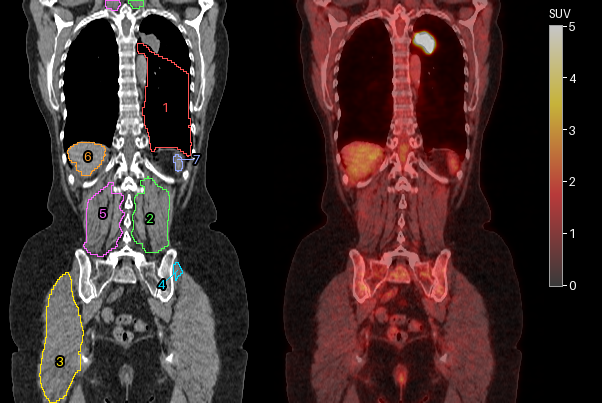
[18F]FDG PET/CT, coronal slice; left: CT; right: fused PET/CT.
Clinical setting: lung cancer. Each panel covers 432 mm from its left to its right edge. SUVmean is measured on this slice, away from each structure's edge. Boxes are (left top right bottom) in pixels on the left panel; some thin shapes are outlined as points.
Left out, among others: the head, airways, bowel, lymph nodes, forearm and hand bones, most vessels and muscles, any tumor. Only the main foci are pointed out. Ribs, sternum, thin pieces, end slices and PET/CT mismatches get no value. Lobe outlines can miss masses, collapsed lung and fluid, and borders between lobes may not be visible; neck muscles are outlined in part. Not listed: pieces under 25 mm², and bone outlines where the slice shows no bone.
The plane lies in the back part of the trunk.
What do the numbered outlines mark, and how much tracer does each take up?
1: left lower lobe, SUVmean 0.5
2: left deep back muscles, SUVmean 0.9
3: right gluteus maximus, SUVmean 0.7
4: left gluteus medius
5: right deep back muscles, SUVmean 0.9
6: liver, SUVmean 2.4
7: spleen
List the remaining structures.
Right lower lobe: (64 62 117 149); SUVmean 0.4
Left upper lobe: (140 15 188 72) and (138 39 141 42); SUVmean 0.4
Right upper lobe: (65 19 117 76); SUVmean 0.4
Aorta: (136 56 146 89)
Left gluteus maximus: (168 272 218 402); SUVmean 0.8
Right gluteus medius: (72 261 78 282)
Left ilium: (156 249 176 301); SUVmean 1.7
Left ischium: (166 354 172 361)
Right ilium: (75 249 94 303); SUVmean 1.7
Right ischium: (83 358 86 361)
Sacrum: (91 259 135 295) and (135 261 160 295); SUVmean 1.6
Left scapula: outline 199,0 211,0 212,3 203,11 198,24 199,50 204,62 203,98 201,106 198,108 197,101 201,83 198,36 194,28 184,21 191,21 199,14 201,10; SUVmean 1.0
Right scapula: outline 54,13 56,13 56,14 58,15 59,17 60,17 62,21 64,22 71,22 70,25 67,25 66,27 63,27 62,29 60,30 58,35 56,37 56,42 55,43 55,50 53,54 53,61 52,62 52,68 51,69 51,83 52,84 52,91 53,92 53,95 56,99 56,104 57,105 57,108 53,108 49,100 49,94 48,93 48,84 47,83 47,66 48,65 48,62 50,61 53,55 53,52 54,51 54,45 55,44 55,37 57,35 57,26 56,25 56,22 55,21 55,19 54,18 and (40 0 55 6); SUVmean 1.1
Vertebrae (parts of 17 levels): (120 4 130 14) and (126 7 143 21) and (105 9 124 23) and (116 22 134 40) and (118 41 134 53) and (119 54 134 68) and (119 67 134 80) and (118 81 136 93) and (119 94 138 108) and (119 107 138 121) and (119 122 139 134) and (118 139 123 147) and (135 139 141 147) and (115 152 125 170) and (130 152 141 173) and (114 169 120 177) and (137 169 143 177) and (121 176 136 190) and (125 195 131 207) and (124 214 129 226) and (123 231 129 243) and (112 246 140 258); SUVmean 1.4
Right ribs: outline 99,11 103,11 103,16 100,18 95,18 94,20 86,21 74,31 79,22 86,17 89,17 93,13 98,13 and (112 26 115 31) and (65 39 70 46) and (60 54 66 61) and (60 66 64 72) and (59 79 63 87) and (60 94 64 102) and (64 109 66 119) and (60 131 63 140) and (112 139 117 147) and (63 154 66 164) and (106 157 114 170) and (69 174 73 183) and (83 178 97 186)
Left ribs: outline 148,9 155,9 156,11 166,11 167,13 172,15 172,18 174,20 172,18 168,18 167,16 162,16 161,14 152,14 151,12 150,14 144,14 144,11 147,11 and (134 24 138 31) and (178 24 185 33) and (185 39 190 46) and (189 52 193 61) and (189 67 193 76) and (191 82 193 91) and (189 101 191 111) and (191 124 194 132) and (141 137 146 145) and (191 150 194 158) and outline 145,159 150,165 152,165 155,171 160,172 164,176 170,176 172,178 172,181 165,181 160,175 158,175 154,171 149,170 144,164 and (183 171 187 177)
A focus of increased uptake lies in the left lung field, in or next to the left upper lobe, at (139 32 160 53); peak above SUV 5, the top of the scale.